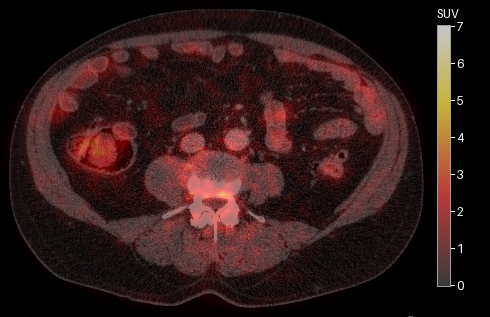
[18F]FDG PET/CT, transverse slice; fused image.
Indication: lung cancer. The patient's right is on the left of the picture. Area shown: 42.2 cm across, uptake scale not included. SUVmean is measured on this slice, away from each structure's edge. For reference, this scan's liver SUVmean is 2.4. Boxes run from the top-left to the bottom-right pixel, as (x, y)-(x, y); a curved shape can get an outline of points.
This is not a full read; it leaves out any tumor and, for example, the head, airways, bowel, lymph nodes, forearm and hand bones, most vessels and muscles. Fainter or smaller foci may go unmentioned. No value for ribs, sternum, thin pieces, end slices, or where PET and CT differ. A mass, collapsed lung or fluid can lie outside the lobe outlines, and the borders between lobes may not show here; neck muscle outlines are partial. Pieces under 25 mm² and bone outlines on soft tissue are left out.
Abdominal level.
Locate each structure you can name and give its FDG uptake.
| Structure | Location | Uptake |
|---|---|---|
| aorta | (224, 129)-(248, 150) | SUVmean 1.7, below the liver |
| inferior vena cava | (181, 132)-(203, 151) | SUVmean 1.5, below the liver |
| left deep back muscles | (221, 222)-(283, 273) | SUVmean 1.0 |
| right deep back muscles | (140, 220)-(210, 271) | SUVmean 0.8 |
| left psoas | (249, 165)-(282, 202) | SUVmean 1.1 |
| right psoas | (147, 157)-(185, 202) | SUVmean 1.0 |
| vertebrae (parts of two levels) | (189, 177)-(240, 239) and (162, 208)-(181, 218) and (199, 213)-(209, 226) and (221, 213)-(229, 224) and (250, 213)-(264, 221) | SUVmean 2.2 |